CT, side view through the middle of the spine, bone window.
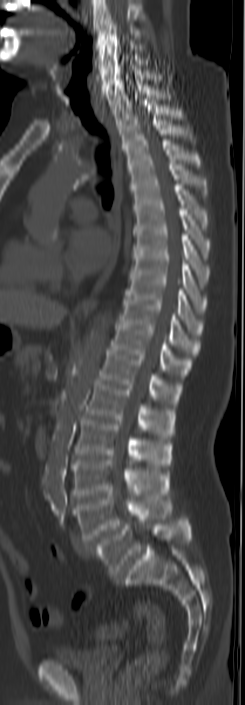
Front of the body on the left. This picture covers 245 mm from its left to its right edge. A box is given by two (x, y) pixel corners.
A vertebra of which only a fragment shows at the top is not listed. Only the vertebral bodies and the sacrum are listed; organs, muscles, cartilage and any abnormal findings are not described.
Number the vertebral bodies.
C2: (93, 0)-(112, 29) (only partly shown). C3: (98, 25)-(115, 44). C4 at (98, 40)-(119, 54). C5 at (98, 55)-(117, 69). C6: (102, 70)-(120, 89). C7 at (107, 85)-(124, 105). T1: (115, 105)-(131, 124). T2: (120, 123)-(141, 144). T3: (125, 145)-(148, 164). T4 at (131, 165)-(156, 184). T5 at (134, 185)-(161, 205). T6 at (136, 210)-(165, 229). T7: (135, 230)-(167, 254). The T8 vertebra is at (135, 255)-(168, 279). T9 at (130, 280)-(164, 299). T10: (123, 304)-(160, 326). T11: (111, 325)-(148, 354). The T12 vertebra is at (101, 355)-(138, 384). The L1 vertebra is at (88, 385)-(128, 416). L2: (76, 420)-(116, 454). The L3 vertebra is at (75, 460)-(110, 494). L4: (76, 500)-(117, 539). The L5 vertebra is at (98, 529)-(137, 566). Sacrum and coccyx at (125, 545)-(209, 694).